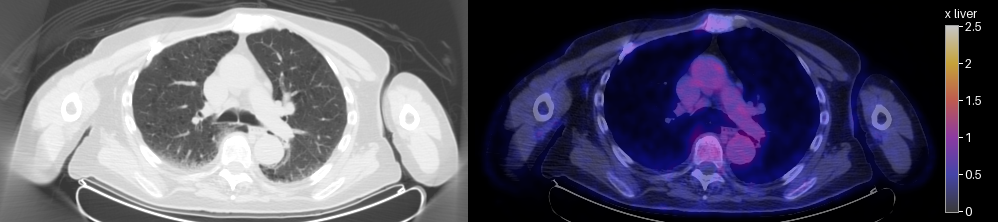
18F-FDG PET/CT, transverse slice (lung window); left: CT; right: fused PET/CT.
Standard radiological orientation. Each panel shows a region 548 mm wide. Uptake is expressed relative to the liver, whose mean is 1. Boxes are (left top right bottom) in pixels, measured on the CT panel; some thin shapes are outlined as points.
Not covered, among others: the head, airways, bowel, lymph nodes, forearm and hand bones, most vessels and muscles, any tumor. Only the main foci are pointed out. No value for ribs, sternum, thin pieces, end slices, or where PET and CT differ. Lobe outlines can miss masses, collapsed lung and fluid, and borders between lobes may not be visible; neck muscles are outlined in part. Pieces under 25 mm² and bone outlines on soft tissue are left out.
Chest.
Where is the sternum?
At (232 14 263 31).
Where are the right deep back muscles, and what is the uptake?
At (201 179 227 195); mean uptake 0.4 times the liver's.
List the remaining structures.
Left upper lobe: (246 28 347 163); mean uptake 0.2 times the liver's
Left scapula: (315 178 342 198)
Right humerus: (61 94 81 120); mean uptake 0.3 times the liver's
Right scapula: (140 177 160 195)
Left humerus: (400 105 418 129); mean uptake 0.3 times the liver's
Aorta: (220 57 253 88) and (254 135 283 164); mean uptake 0.8 times the liver's
Right lower lobe: outline 227,124 234,124 235,127 242,129 225,133 217,142 215,156 207,162 208,145 213,136
Left lower lobe: (259 138 322 182); mean uptake 0.3 times the liver's
Left deep back muscles: (238 183 260 199); mean uptake 0.4 times the liver's
Pulmonary artery: (250 88 290 136); mean uptake 0.8 times the liver's
Right upper lobe: (132 31 238 169); mean uptake 0.2 times the liver's
Right ribs: (147 43 158 59) and (129 71 137 85) and (123 93 130 106) and (125 117 134 132) and (140 146 159 166)
Left ribs: (326 56 337 73) and (344 88 352 102) and (348 112 356 124) and (339 135 349 150) and (310 164 330 184)
Vertebra: (222 137 250 167) and (220 171 251 188); mean uptake 0.9 times the liver's